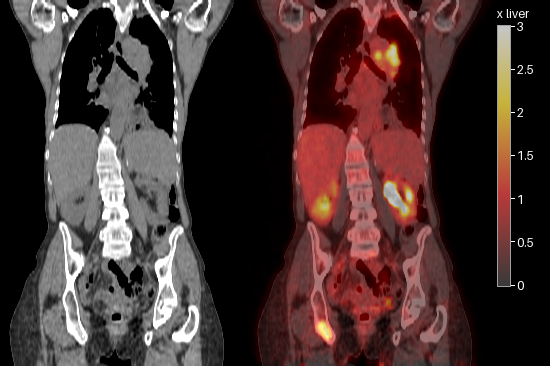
PET/CT with FDG, coronal slice; CT on the left, PET fused with CT on the right.
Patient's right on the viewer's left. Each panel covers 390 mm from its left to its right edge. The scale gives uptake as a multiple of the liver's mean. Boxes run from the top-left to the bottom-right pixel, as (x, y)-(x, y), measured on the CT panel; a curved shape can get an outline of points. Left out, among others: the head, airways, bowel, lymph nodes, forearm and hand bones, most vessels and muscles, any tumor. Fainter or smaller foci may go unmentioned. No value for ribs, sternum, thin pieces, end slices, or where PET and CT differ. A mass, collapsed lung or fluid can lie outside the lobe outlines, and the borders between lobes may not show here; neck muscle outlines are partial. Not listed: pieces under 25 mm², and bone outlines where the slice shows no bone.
The plane lies in the middle of the trunk.
[{"structure": "left kidney", "location": "(135, 178)-(168, 224)", "uptake": "mean uptake 1.7 times the liver's"}, {"structure": "right kidney", "location": "(61, 188)-(87, 224)", "uptake": "mean uptake 1.5 times the liver's"}, {"structure": "liver", "location": "(50, 125)-(96, 205)", "uptake": "here 1.0 times the whole liver's mean"}, {"structure": "left lower lobe", "location": "(138, 75)-(173, 134)", "uptake": "mean uptake 0.3 times the liver's"}, {"structure": "right lower lobe", "location": "(56, 81)-(107, 130)", "uptake": "mean uptake 0.3 times the liver's"}, {"structure": "right middle lobe", "location": "(60, 75)-(87, 90)"}, {"structure": "left upper lobe", "location": "(130, 16)-(171, 83)", "uptake": "mean uptake 0.4 times the liver's"}, {"structure": "right upper lobe", "location": "(62, 9)-(116, 74)", "uptake": "mean uptake 0.2 times the liver's"}, {"structure": "spleen", "location": "(125, 131)-(174, 184)", "uptake": "mean uptake 0.8 times the liver's"}, {"structure": "stomach", "location": "(130, 135)-(133, 137)"}, {"structure": "aorta", "location": "(110, 106)-(124, 140) and (124, 38)-(141, 55)", "uptake": "mean uptake 0.8 times the liver's"}, {"structure": "pulmonary artery", "location": "(138, 59)-(143, 80)"}, {"structure": "right gluteus maximus", "location": "(40, 282)-(46, 299)"}, {"structure": "left gluteus medius", "location": "(175, 235)-(199, 302)", "uptake": "mean uptake 0.3 times the liver's"}, {"structure": "right gluteus medius", "location": "(41, 231)-(61, 290)", "uptake": "mean uptake 0.4 times the liver's"}, {"structure": "left gluteus minimus", "location": "(172, 266)-(181, 296)"}, {"structure": "left psoas", "location": "outline (123, 169) (125, 169) (143, 210) (146, 225) (145, 234) (141, 234) (134, 221) (131, 206) (127, 199) (126, 181) (122, 174)", "uptake": "mean uptake 0.3 times the liver's"}, {"structure": "left iliacus", "location": "(155, 238)-(168, 256)"}, {"structure": "right psoas", "location": "(85, 175)-(99, 227)", "uptake": "mean uptake 0.4 times the liver's"}, {"structure": "right iliacus", "location": "(71, 231)-(79, 246)"}, {"structure": "left ilium, acetabulum and ischium", "location": "(152, 225)-(182, 327)", "uptake": "mean uptake 0.5 times the liver's"}, {"structure": "left inferior pubic (ischiopubic) ramus and ischium", "location": "(144, 332)-(151, 343)"}, {"structure": "right ilium, acetabulum and ischium", "location": "(59, 222)-(87, 343)", "uptake": "mean uptake 0.7 times the liver's away from the focus"}, {"structure": "sacrum", "location": "(103, 247)-(130, 259)", "uptake": "mean uptake 0.8 times the liver's"}, {"structure": "left clavicle", "location": "(161, 13)-(167, 18)"}, {"structure": "right clavicle", "location": "(67, 6)-(76, 18)"}, {"structure": "left femur", "location": "(173, 307)-(198, 340)"}, {"structure": "left humerus", "location": "(185, 0)-(210, 30)", "uptake": "mean uptake 0.2 times the liver's"}, {"structure": "right humerus", "location": "(31, 0)-(54, 27)", "uptake": "mean uptake 0.2 times the liver's"}, {"structure": "left scapula", "location": "(174, 16)-(180, 21)"}, {"structure": "right scapula", "location": "(43, 22)-(54, 33) and (62, 13)-(67, 21)"}, {"structure": "vertebrae (parts of 9 levels)", "location": "(111, 0)-(114, 2) and (114, 0)-(132, 18) and (117, 19)-(129, 30) and (100, 135)-(113, 146) and (97, 147)-(118, 165) and (97, 166)-(123, 187) and (100, 188)-(124, 205) and (102, 206)-(127, 224) and (100, 225)-(131, 246)", "uptake": "mean uptake 0.9 times the liver's"}, {"structure": "right ribs", "location": "(104, 3)-(107, 5) and (70, 34)-(73, 40) and (62, 53)-(63, 62) and (59, 72)-(61, 80) and (56, 88)-(59, 96) and (55, 100)-(58, 108) and (53, 113)-(56, 124) and (50, 131)-(52, 140) and (46, 150)-(47, 159) and (48, 175)-(50, 184)"}, {"structure": "left ribs", "location": "outline (143, 0) (148, 0) (149, 5) (153, 9) (154, 15) (156, 16) (157, 21) (159, 22) (159, 27) (150, 15) (150, 13) (148, 12) (147, 6) (144, 5) and (133, 3)-(137, 12) and (169, 41)-(171, 49) and (173, 63)-(174, 71) and (174, 78)-(175, 87) and (174, 97)-(176, 105) and (174, 109)-(177, 118) and (174, 122)-(176, 130) and (174, 135)-(176, 143) and (177, 153)-(179, 162) and (177, 172)-(178, 184)"}]
Increased uptake in or close to the left kidney lies at (136, 181)-(160, 215) and (158, 188)-(163, 202); brightest of these: peak above 3 times the liver's mean, the top of the scale. Increased uptake in or close to the right kidney lies at (72, 197)-(80, 212); peak uptake 2.6 times the liver's mean.
A focus of increased uptake lies in the chest, left of the midline, next to the left upper lobe and the aorta, at (128, 41)-(151, 68); peak uptake 2.9 times the liver's mean. There is a focus of increased uptake in the right ischium (peak uptake 2.7 times the liver's mean), at (71, 322)-(81, 337).